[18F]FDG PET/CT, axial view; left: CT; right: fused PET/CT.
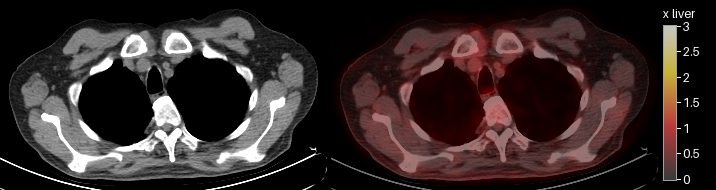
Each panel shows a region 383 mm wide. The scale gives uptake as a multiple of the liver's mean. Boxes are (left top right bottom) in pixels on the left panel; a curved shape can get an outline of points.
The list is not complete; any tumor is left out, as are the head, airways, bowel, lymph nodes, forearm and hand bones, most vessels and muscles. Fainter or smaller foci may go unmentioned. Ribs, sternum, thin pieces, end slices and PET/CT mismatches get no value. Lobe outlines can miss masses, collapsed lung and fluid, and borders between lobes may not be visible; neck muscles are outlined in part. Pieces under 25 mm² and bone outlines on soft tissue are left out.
The slice passes through the chest.
The left upper lobe is at (168 57 249 140), mean uptake 0.2 times the liver's. Right upper lobe (79 62 152 144): mean uptake 0.2 times the liver's. The left deep back muscles are at (175 142 192 157). Right deep back muscles: (145 143 166 158). The left clavicle is at (166 33 192 52), mean uptake 0.4 times the liver's. The right clavicle is at (120 36 145 56), mean uptake 0.4 times the liver's. Left scapula at outline 280,98 284,99 284,103 274,111 271,125 258,143 262,157 259,160 249,160 233,155 219,161 223,152 232,153 245,149 259,138 270,121 270,103. Right scapula outline 44,113 58,117 63,137 78,152 98,156 113,151 118,152 120,158 110,156 96,159 89,161 82,171 72,169 72,154 60,138 55,125 42,118: mean uptake 0.4 times the liver's. Vertebrae (parts of three levels), (156 97 168 102) and (155 100 179 125) and (169 129 180 138) and (157 131 165 136) and (155 133 176 161) and (182 138 195 148) and (145 141 156 150), mean uptake 0.7 times the liver's. The right ribs are at (90 59 111 75) and (70 84 80 104) and (80 122 98 140) and (122 134 152 151). The left ribs are at (201 41 226 60) and (237 66 252 80) and (249 91 256 109) and (228 120 248 139) and (182 125 196 141).